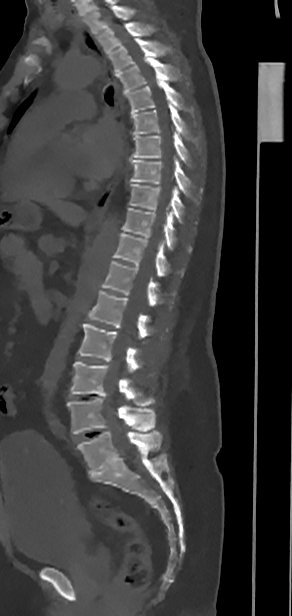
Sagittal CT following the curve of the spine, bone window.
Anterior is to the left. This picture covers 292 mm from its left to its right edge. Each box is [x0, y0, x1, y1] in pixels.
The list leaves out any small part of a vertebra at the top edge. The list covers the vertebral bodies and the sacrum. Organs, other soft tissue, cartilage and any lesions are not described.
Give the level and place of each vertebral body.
C7 at [78, 0, 93, 11] (cut by the top edge). The T1 vertebra is at [87, 12, 103, 29]. The T2 vertebra is at [100, 30, 117, 48]. The T3 vertebra is at [110, 48, 131, 66]. T4 at [121, 66, 143, 89]. T5: [127, 88, 152, 109]. T6 at [134, 110, 158, 131]. T7 at [137, 134, 159, 155]. T8: [135, 158, 161, 179]. The T9 vertebra is at [132, 184, 159, 207]. The T10 vertebra is at [124, 207, 153, 233]. The T11 vertebra is at [117, 234, 145, 260]. The T12 vertebra is at [104, 263, 136, 292]. The L1 vertebra is at [92, 292, 125, 323]. L2: [81, 324, 114, 356]. The L3 vertebra is at [72, 361, 105, 391]. L4 at [72, 397, 103, 431]. L5 at [80, 432, 115, 467]. The sacrum and coccyx are at [92, 454, 185, 603].